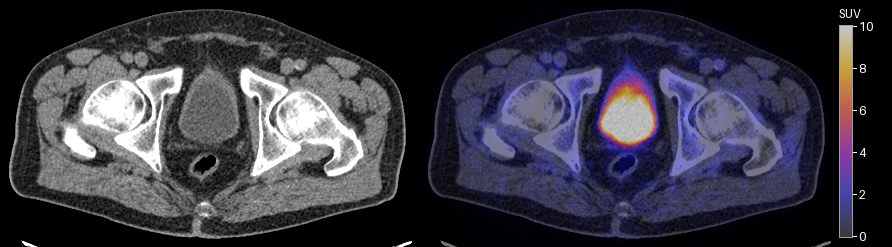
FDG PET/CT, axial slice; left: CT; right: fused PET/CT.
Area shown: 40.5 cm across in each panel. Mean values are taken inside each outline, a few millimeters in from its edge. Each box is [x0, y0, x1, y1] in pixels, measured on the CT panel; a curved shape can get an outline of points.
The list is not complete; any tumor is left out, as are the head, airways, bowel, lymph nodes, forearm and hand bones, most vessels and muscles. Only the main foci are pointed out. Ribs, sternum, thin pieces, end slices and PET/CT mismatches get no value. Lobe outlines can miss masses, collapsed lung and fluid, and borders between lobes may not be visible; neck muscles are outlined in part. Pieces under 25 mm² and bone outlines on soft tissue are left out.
Pelvis.
Urinary bladder, [179, 69, 238, 144], peak above SUV 10, the top of the scale. The left femoral artery is at [295, 59, 306, 69]. Right femoral artery at [121, 53, 132, 63]. Left femoral vein at [281, 58, 294, 74]. Right femoral vein: [135, 52, 148, 66]. Left gluteus maximus, [229, 170, 375, 220], SUVmean 0.6. Right gluteus maximus, [44, 153, 177, 215], SUVmean 0.6. The right gluteus medius is at [39, 115, 69, 151], SUVmean 0.9. Left iliopsoas, [301, 65, 340, 112], SUVmean 0.8. Right iliopsoas, [88, 56, 124, 75], SUVmean 0.8. The left hip bone around the acetabulum is at [239, 69, 300, 175], SUVmean 1.4. Right hip bone around the acetabulum outline 178,67 183,69 180,89 163,99 157,136 160,169 156,171 115,138 119,132 141,124 152,114 152,102 139,88 136,79: SUVmean 1.3. Coccyx or lowest sacrum at [199, 202, 209, 215]. Left femur [276, 91, 363, 175]: SUVmean 0.7. Right femur, [63, 80, 145, 157], SUVmean 0.6.